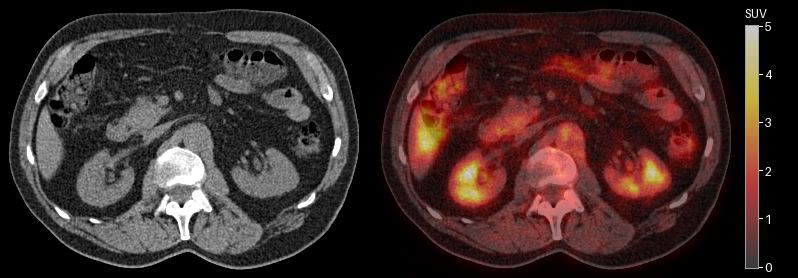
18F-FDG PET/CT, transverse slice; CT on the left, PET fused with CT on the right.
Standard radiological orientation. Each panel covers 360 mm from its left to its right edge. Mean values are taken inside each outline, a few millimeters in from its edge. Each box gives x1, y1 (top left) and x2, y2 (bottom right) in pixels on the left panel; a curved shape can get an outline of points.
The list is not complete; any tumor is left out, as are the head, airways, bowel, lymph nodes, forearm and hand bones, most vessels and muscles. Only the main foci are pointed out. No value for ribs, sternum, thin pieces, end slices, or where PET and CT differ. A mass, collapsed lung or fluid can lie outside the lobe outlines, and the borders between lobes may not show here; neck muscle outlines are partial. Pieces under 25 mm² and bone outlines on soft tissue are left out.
Abdomen.
The left kidney is at x1=231 y1=147 x2=298 y2=197, SUVmean 2.6. The right kidney is at x1=76 y1=150 x2=133 y2=206, SUVmean 2.9. Liver x1=36 y1=109 x2=63 y2=178: SUVmean 2.4. The pancreas is at x1=122 y1=98 x2=166 y2=132, SUVmean 1.6. Aorta, x1=182 y1=122 x2=210 y2=149, SUVmean 2.0. Inferior vena cava at x1=144 y1=126 x2=164 y2=140. Left deep back muscles, x1=193 y1=206 x2=257 y2=251, SUVmean 0.6. Right deep back muscles x1=101 y1=216 x2=175 y2=249: SUVmean 0.8. Left psoas, x1=207 y1=161 x2=226 y2=189, SUVmean 0.7. Right psoas: x1=142 y1=172 x2=153 y2=198. Vertebrae (parts of two levels), x1=158 y1=147 x2=203 y2=185 and x1=193 y1=184 x2=210 y2=211 and x1=156 y1=195 x2=169 y2=214 and x1=167 y1=199 x2=198 y2=238, SUVmean 1.3. Right ribs at x1=36 y1=83 x2=46 y2=101 and x1=28 y1=147 x2=33 y2=160 and x1=55 y1=207 x2=67 y2=216. Left ribs at x1=324 y1=86 x2=331 y2=98 and x1=333 y1=136 x2=340 y2=154 and x1=300 y1=193 x2=314 y2=206.
On PET there is increased uptake at x1=276 y1=167 x2=283 y2=177, in or next to the left kidney (peak SUV 4.9 in this picture). On PET there is increased uptake at x1=90 y1=167 x2=102 y2=180 and x1=92 y1=190 x2=104 y2=197, in or next to the right kidney (brightest of these: peak above SUV 5, the top of the scale).